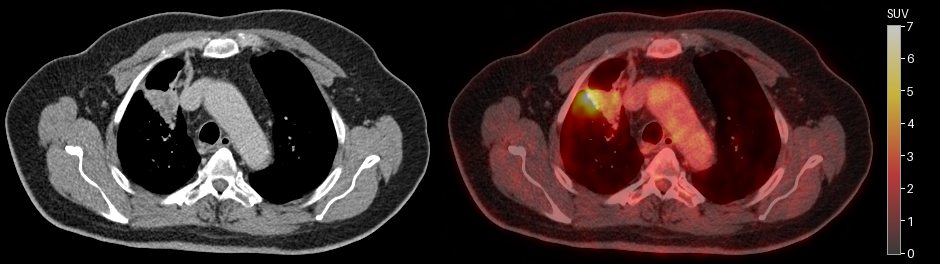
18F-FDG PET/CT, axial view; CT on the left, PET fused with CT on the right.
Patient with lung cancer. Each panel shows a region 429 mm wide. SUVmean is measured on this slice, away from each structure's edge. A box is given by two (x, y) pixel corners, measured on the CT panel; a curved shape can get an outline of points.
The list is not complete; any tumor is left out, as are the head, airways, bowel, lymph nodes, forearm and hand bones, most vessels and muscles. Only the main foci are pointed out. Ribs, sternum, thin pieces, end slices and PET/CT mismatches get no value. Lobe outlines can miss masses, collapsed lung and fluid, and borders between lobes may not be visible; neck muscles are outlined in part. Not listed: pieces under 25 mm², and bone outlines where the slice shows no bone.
Thoracic level.
[{"structure": "left lower lobe", "location": "(249, 171)-(319, 202)", "uptake": "SUVmean 0.9"}, {"structure": "right lower lobe", "location": "(131, 176)-(170, 193)"}, {"structure": "left upper lobe", "location": "(252, 53)-(336, 182)", "uptake": "SUVmean 0.7"}, {"structure": "right upper lobe", "location": "(118, 111)-(199, 190) and (146, 60)-(182, 87)", "uptake": "SUVmean 1.1"}, {"structure": "aorta", "location": "(204, 82)-(268, 168)", "uptake": "SUVmean 2.8"}, {"structure": "left deep back muscles", "location": "(221, 202)-(254, 224)", "uptake": "SUVmean 1.3"}, {"structure": "right deep back muscles", "location": "(183, 199)-(214, 221)", "uptake": "SUVmean 1.2"}, {"structure": "left scapula", "location": "outline (372, 155) (377, 156) (378, 160) (371, 166) (362, 169) (355, 178) (352, 189) (333, 201) (318, 219) (317, 216) (328, 202) (350, 187) (364, 160)"}, {"structure": "right scapula", "location": "outline (67, 146) (77, 146) (81, 149) (82, 171) (91, 181) (97, 185) (113, 206) (127, 219) (126, 221) (122, 222) (105, 215) (108, 211) (108, 206) (104, 197) (100, 190) (87, 181) (81, 174) (79, 169) (79, 159) (66, 150)"}, {"structure": "sternum", "location": "(205, 37)-(237, 57)"}, {"structure": "vertebrae (parts of two levels)", "location": "(203, 149)-(236, 175) and (186, 177)-(216, 204) and (223, 177)-(253, 207)", "uptake": "SUVmean 2.3"}, {"structure": "right ribs", "location": "outline (154, 62) (140, 77) (123, 109) (122, 116) (119, 121) (115, 122) (118, 108) (132, 83) (147, 66) and (112, 168)-(133, 193) and outline (202, 170) (203, 179) (185, 195) (180, 204) (173, 201) (164, 201) (167, 197) (193, 183)"}, {"structure": "left ribs", "location": "(332, 109)-(344, 142) and outline (338, 168) (339, 175) (327, 192) (310, 204) (303, 205) (315, 195) (318, 186) (322, 185) and (237, 173)-(260, 203)"}]
Focal uptake in the chest, right of the midline, next to the right upper lobe and a right rib, at (133, 89)-(158, 113): peak above SUV 7, the top of the scale.